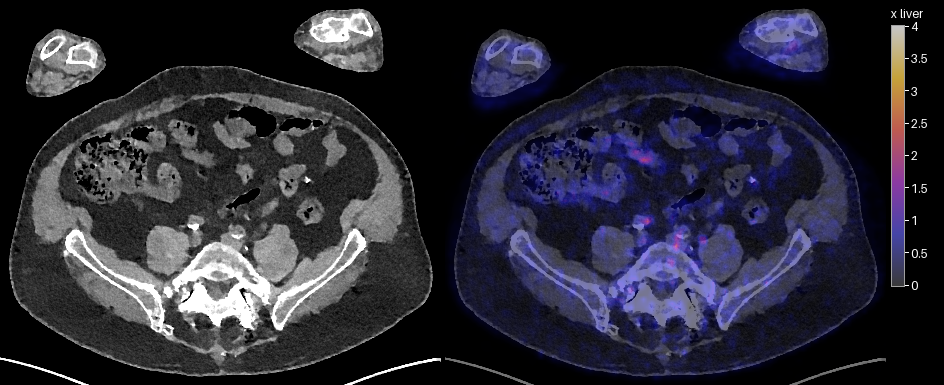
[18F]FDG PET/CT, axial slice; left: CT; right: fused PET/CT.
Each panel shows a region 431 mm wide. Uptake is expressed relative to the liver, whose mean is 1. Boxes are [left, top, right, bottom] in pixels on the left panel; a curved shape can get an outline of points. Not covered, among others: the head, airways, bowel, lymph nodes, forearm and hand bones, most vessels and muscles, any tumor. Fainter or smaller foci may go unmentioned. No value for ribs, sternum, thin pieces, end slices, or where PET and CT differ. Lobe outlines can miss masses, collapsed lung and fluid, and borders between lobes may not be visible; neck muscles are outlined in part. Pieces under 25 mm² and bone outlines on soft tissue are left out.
Pelvis.
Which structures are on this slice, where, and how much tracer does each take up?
Outlined structures:
Left iliac artery: [230, 225, 244, 238]
Right iliac artery: [189, 215, 203, 229]
Left iliac vein: [221, 233, 241, 247]
Right iliac vein: [189, 233, 201, 246]
Left deep back muscles: [224, 327, 249, 349]; mean uptake 0.4 times the liver's
Right deep back muscles: [176, 319, 209, 346]; mean uptake 0.2 times the liver's
Left gluteus medius: outline 358,259 363,267 354,286 321,311 293,320 293,312 302,302; mean uptake 0.2 times the liver's
Right gluteus medius: outline 73,261 134,299 146,316 143,323 124,317 88,294 70,272 70,262; mean uptake 0.3 times the liver's
Left psoas: [253, 227, 295, 277]; mean uptake 0.4 times the liver's
Left iliacus: outline 341,235 345,235 345,241 340,254 328,267 294,286 287,284 302,264 314,259; mean uptake 0.3 times the liver's
Right psoas: [147, 228, 186, 270]; mean uptake 0.3 times the liver's
Right iliacus: outline 92,242 111,250 122,261 146,268 149,277 132,277 113,269 96,254; mean uptake 0.2 times the liver's
Left ilium: outline 355,227 364,235 364,248 338,274 305,297 277,331 271,313 280,293 322,275 340,256 349,230; mean uptake 0.5 times the liver's
Right ilium: outline 73,227 81,230 90,251 108,269 152,284 161,301 162,323 169,327 169,335 151,328 147,312 135,297 108,282 68,251 65,238; mean uptake 0.5 times the liver's
Sacrum: [163, 284, 173, 297] and [263, 292, 270, 302]
Vertebra: [176, 244, 267, 289] and [182, 286, 247, 328]; mean uptake 0.6 times the liver's